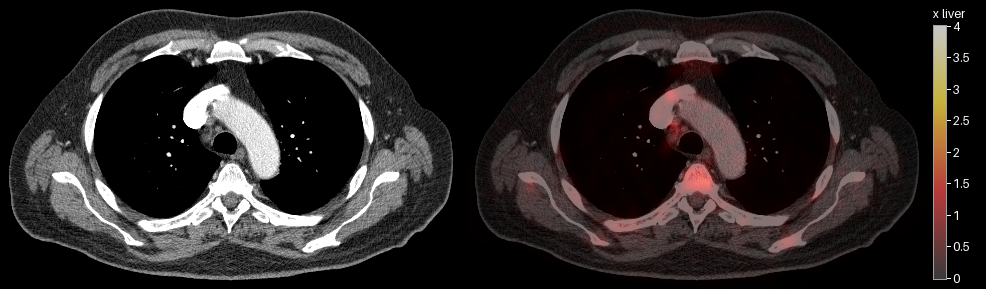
18F-FDG PET/CT, transverse slice; left: CT; right: fused PET/CT.
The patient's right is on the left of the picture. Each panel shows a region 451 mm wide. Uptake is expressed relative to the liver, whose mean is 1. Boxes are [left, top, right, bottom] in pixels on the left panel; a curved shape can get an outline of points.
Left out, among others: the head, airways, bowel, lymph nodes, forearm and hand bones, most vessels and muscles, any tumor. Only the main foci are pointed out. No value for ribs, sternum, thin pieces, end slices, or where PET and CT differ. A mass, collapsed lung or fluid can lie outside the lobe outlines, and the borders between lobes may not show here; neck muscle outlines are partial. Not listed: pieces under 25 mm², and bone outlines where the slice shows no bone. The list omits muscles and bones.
Thoracic level.
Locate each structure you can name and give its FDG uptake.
Anatomy and uptake:
- Lower lobe of the left lung: [262, 182, 328, 213]; about 0.1 x liver
- Upper lobe of the left lung: [248, 57, 362, 198]; about 0.1 x liver
- Upper lobe of the right lung: [94, 55, 219, 216]; about 0.1 x liver
- Aorta: [220, 99, 279, 178]; about 0.3 x liver